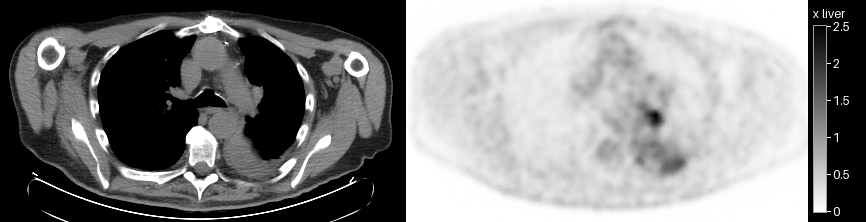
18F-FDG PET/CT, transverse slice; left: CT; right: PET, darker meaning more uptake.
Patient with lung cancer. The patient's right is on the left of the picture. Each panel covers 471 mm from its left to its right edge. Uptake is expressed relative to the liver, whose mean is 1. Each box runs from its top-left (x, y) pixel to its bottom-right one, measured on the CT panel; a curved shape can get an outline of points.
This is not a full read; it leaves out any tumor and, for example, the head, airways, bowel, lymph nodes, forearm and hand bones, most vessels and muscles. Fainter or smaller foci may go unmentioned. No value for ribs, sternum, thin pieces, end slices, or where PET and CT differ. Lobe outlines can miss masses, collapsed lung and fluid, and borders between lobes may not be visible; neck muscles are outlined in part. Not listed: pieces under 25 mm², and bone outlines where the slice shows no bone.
Thoracic level.
Outlined structures:
- Lower lobe of the right lung: (113, 113) to (195, 167); about 0.3 x liver
- Upper lobe of the left lung: (239, 38) to (304, 145); about 0.3 x liver
- Upper lobe of the right lung: (98, 31) to (193, 147); about 0.2 x liver
- Aorta: (194, 39) to (225, 70) and (209, 111) to (240, 138); about 0.8 x liver
- Pulmonary artery: (224, 69) to (249, 108)
- Left paraspinal muscles: (205, 183) to (235, 198); about 0.5 x liver
- Right paraspinal muscles: (167, 181) to (195, 198); about 0.3 x liver
- Left humerus: (345, 52) to (367, 75); about 0.3 x liver
- Right humerus: (38, 37) to (64, 69); about 0.4 x liver
- Left scapula: outline (325, 135) (329, 136) (328, 144) (317, 149) (309, 156) (299, 180) (293, 185) (292, 181) (302, 168) (309, 152) (318, 140)
- Right scapula: outline (73, 120) (82, 125) (97, 158) (99, 170) (107, 181) (106, 186) (99, 177) (97, 162) (89, 147) (75, 135) (72, 127)
- Sternum: (182, 16) to (235, 36)
- Vertebrae (parts of three levels): (198, 130) to (213, 140) and (189, 135) to (216, 166) and (186, 172) to (193, 176) and outline (185, 174) (198, 181) (204, 181) (216, 176) (217, 178) (202, 190) (199, 197) (196, 187) (184, 176) and (207, 175) to (215, 178); about 0.8 x liver
- Right ribs: (139, 28) to (157, 38) and (104, 46) to (117, 60) and (92, 72) to (99, 86) and (91, 101) to (98, 117) and (96, 130) to (108, 150) and (121, 165) to (186, 183)
- Left ribs: (263, 34) to (283, 49) and (297, 64) to (308, 80) and (306, 95) to (312, 110) and (296, 125) to (307, 145) and (273, 159) to (295, 181) and (217, 171) to (227, 180)
A focus of increased uptake lies in the chest, left of the midline, next to the aorta and the pulmonary artery, at (235, 107) to (256, 127); peak above the display maximum of 2.5 x liver. Focal uptake in the chest, left of the midline, at (256, 157) to (277, 170): up to 1.7 x liver.